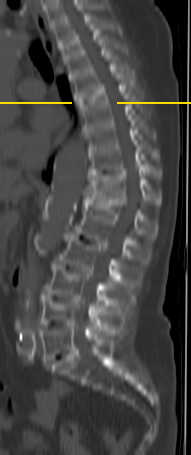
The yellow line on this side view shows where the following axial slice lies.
Level: T7.
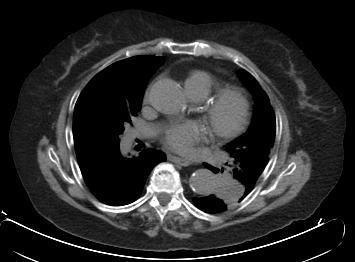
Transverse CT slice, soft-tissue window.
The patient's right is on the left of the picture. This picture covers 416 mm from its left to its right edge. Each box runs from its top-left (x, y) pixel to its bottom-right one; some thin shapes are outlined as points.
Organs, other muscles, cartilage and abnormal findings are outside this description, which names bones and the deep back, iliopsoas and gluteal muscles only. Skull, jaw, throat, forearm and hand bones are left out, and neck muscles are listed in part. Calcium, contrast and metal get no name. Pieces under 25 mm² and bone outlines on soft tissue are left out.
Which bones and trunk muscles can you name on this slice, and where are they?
On this slice:
T7 vertebra: (150, 165) to (179, 192) and (156, 207) to (172, 217)
Part of T8: (169, 196) to (179, 208) and (150, 197) to (158, 204) and (180, 209) to (188, 216)
Sternum: (167, 42) to (197, 53)
Left scapula: (260, 163) to (294, 194)
Right scapula: (49, 149) to (73, 182)
Left deep back muscles: (166, 211) to (196, 229)
Right deep back muscles: (135, 208) to (157, 226)
Right ribs: (69, 92) to (78, 111) and (66, 127) to (72, 148) and (69, 152) to (82, 185) and outline (148, 187) (151, 190) (149, 198) (127, 211) (113, 212) (101, 209) (86, 196) (88, 195) (102, 205) (120, 207) (131, 204) (144, 196)
Left ribs: (235, 59) to (258, 79) and (276, 115) to (281, 139) and (263, 159) to (275, 179) and (238, 188) to (257, 209) and outline (180, 189) (189, 203) (201, 212) (216, 219) (204, 219) (191, 213) (177, 196)